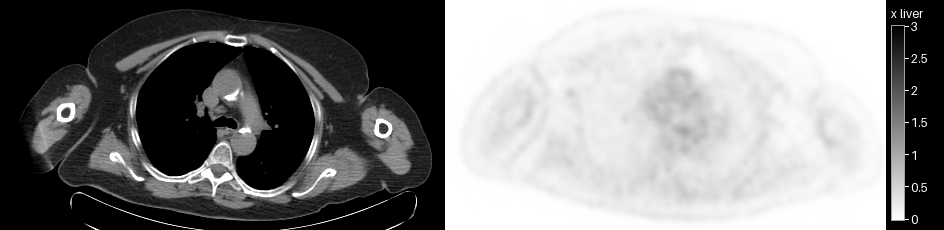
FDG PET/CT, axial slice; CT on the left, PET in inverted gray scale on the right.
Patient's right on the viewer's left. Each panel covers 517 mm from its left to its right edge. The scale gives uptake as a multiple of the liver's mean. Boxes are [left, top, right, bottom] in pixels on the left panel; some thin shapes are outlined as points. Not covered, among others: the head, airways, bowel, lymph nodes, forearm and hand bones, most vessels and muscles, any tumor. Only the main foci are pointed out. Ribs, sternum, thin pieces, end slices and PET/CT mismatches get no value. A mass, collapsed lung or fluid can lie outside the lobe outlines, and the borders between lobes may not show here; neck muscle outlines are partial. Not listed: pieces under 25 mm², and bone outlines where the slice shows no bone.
Chest.
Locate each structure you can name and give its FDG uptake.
On this slice:
Lower lobe of the left lung: [237, 146, 299, 189]; about 0.3 x liver
Lower lobe of the right lung: [139, 126, 215, 175]; about 0.3 x liver
Upper lobe of the left lung: [244, 48, 313, 161]; about 0.3 x liver
Upper lobe of the right lung: [137, 43, 240, 134]; about 0.2 x liver
Aorta: [214, 70, 241, 94] and [230, 130, 256, 154]; about 0.7 x liver
Pulmonary artery: [244, 99, 259, 126]
Left paraspinal muscles: [218, 183, 242, 200]; about 0.4 x liver
Right paraspinal muscles: [186, 180, 210, 193]
Left humerus: [374, 118, 391, 137]; about 0.3 x liver
Right humerus: [57, 103, 75, 121]; about 0.3 x liver
Left scapula: [293, 167, 335, 195]
Right scapula: [110, 151, 143, 180]
Sternum: [225, 35, 246, 46]
Vertebrae (parts of two levels): [208, 142, 231, 168] and [205, 169, 211, 174] and [203, 172, 231, 194] and [222, 173, 229, 177] and [188, 174, 203, 182] and [232, 183, 240, 189]; about 0.6 x liver
Right ribs: [161, 39, 193, 61] and [131, 95, 136, 116] and [132, 129, 140, 148] and outline 140,156 151,167 170,177 182,176 198,169 206,161 207,163 198,174 185,181 164,182 141,164
Left ribs: [274, 50, 294, 71] and [311, 99, 319, 118] and [306, 131, 320, 161] and outline 232,167 245,184 263,191 281,187 297,174 299,176 285,190 271,196 261,196 245,192 235,179 231,171